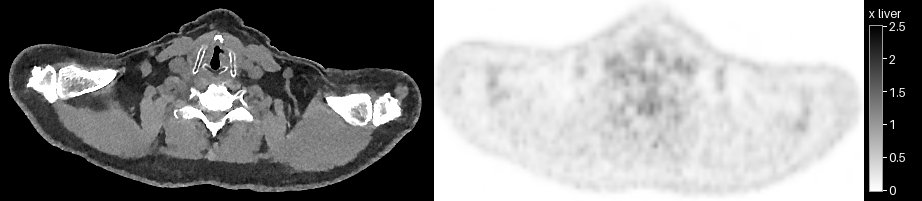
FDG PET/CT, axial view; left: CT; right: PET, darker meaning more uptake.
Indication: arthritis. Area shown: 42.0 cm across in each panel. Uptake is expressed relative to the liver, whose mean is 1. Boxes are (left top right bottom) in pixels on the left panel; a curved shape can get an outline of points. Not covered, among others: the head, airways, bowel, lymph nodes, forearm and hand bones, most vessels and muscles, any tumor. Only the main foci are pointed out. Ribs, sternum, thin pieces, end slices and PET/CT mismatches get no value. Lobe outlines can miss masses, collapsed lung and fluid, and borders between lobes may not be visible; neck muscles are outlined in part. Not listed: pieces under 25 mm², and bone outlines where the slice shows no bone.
Lower neck.
On this slice:
Left deep back muscles (part): (220 127 254 158); mean uptake 0.4 times the liver's
Right deep back muscles (part): (170 124 205 154); mean uptake 0.4 times the liver's
Left clavicle: (322 92 372 125); mean uptake 0.2 times the liver's
Right clavicle: (58 66 120 97); mean uptake 0.2 times the liver's
Left scapula: (373 93 401 128); mean uptake 0.2 times the liver's
Right scapula: (27 61 58 106); mean uptake 0.2 times the liver's
Cervical vertebrae (parts of two levels): (194 86 246 109) and outline 182,107 200,110 211,124 220,123 227,113 237,109 249,112 253,120 248,122 230,117 213,138 198,117 176,119 173,110; mean uptake 0.7 times the liver's